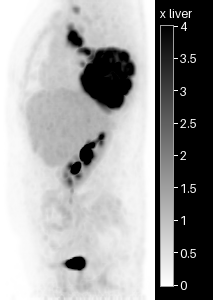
FDG PET maximum intensity projection (MIP), seen from the left side, shoulders to thighs, in inverted gray scale.
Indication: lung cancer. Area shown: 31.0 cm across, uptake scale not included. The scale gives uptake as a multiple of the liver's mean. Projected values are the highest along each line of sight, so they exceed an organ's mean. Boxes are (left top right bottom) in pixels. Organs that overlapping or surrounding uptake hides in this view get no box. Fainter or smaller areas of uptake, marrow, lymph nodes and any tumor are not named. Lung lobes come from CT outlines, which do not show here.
Organs that stand out:
Liver: (22 85 114 170); around 1.1 on the scale as projected
Bladder: (59 254 87 273); peak above the display maximum of 4 x liver
Kidney region: (59 124 113 190); peak above the display maximum of 4 x liver
An area of increased uptake lies at the level of the chest, covering (77 47 136 113); peak above the display maximum of 4 x liver. An area of increased uptake lies at the level of the chest, covering (64 22 85 50); peak above the display maximum of 4 x liver. Focal uptake at the level of the lower neck or upper chest, at (71 7 79 15): up to 2.1 x liver.